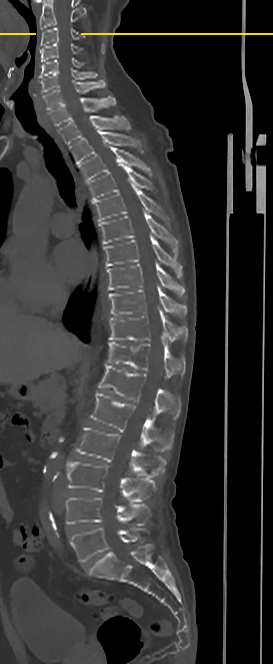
The yellow line on this side view shows where the following axial slice lies.
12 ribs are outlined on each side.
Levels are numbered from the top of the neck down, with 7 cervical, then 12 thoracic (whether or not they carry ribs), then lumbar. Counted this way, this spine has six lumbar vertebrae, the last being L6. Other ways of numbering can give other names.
The line runs through the body of C3.
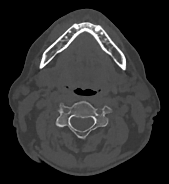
CT, axial slice, bone window.
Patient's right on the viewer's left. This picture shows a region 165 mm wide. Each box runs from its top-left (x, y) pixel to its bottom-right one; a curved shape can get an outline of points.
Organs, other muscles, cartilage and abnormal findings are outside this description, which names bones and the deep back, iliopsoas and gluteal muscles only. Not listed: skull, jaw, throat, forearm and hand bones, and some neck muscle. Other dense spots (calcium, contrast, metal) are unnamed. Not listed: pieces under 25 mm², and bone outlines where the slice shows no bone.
C3 vertebra: (55, 101) to (109, 143) and (104, 108) to (111, 111).